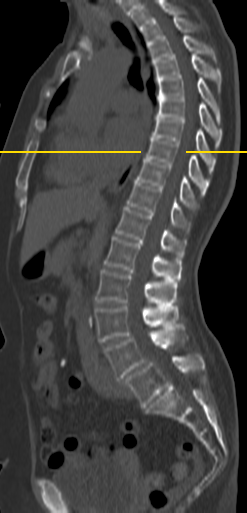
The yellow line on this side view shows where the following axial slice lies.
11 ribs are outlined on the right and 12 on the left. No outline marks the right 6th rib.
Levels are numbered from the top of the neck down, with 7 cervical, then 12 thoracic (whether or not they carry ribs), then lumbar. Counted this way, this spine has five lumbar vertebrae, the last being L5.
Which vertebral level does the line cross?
The slice is at T9.
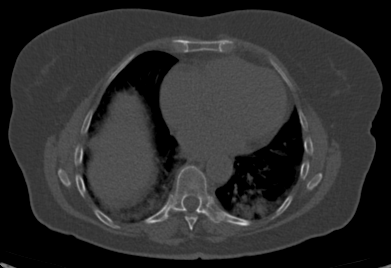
Axial CT, bone window.
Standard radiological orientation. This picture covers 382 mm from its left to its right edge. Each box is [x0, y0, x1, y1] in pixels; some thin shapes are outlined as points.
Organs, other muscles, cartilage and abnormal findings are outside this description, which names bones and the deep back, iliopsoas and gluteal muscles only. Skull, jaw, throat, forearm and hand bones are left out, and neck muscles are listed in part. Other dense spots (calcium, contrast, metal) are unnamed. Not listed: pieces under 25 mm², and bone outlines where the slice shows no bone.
Part of T8 at [184, 216, 197, 228]. T9 vertebra: [172, 166, 219, 222]. Left 4th rib: [271, 60, 291, 88]. Left 5th rib: [300, 111, 307, 130]. Left 6th rib: [304, 139, 313, 155]. The left 7th rib is at [300, 162, 308, 179]. Left 8th rib: [271, 196, 291, 219]. The left 9th rib is at [210, 198, 248, 225]. Right 4th rib: [107, 56, 133, 84]. Right 5th rib: [75, 146, 82, 165] and [81, 111, 91, 133]. The right 7th rib is at [77, 176, 85, 198]. Right 8th rib: [95, 209, 119, 227]. Right 9th rib at [145, 195, 173, 223]. Sternum: [187, 41, 222, 50]. The left scapula is at [308, 174, 321, 189]. Right scapula at [58, 169, 69, 185]. Left deep back muscles at [197, 219, 233, 236]. Right deep back muscles at [149, 217, 186, 236].